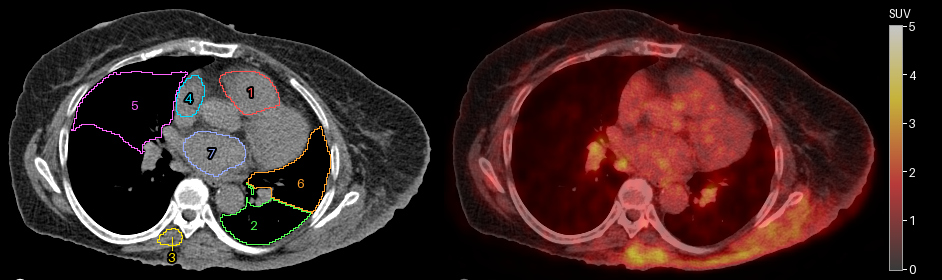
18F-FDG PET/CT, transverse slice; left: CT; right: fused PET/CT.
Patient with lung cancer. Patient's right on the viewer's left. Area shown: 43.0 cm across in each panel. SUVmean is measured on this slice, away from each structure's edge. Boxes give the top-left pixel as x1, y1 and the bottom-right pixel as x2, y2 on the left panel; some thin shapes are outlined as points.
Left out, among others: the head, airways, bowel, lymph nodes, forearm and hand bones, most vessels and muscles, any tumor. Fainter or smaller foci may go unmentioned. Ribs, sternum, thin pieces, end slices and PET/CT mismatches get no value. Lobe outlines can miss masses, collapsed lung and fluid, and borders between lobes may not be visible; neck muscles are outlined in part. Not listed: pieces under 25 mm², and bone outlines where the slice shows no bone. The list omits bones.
The slice passes through the chest.
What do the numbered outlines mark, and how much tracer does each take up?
1: right ventricle, SUVmean 1.5
2: left lower lobe, SUVmean 0.9
3: right deep back muscles, SUVmean 1.2
4: right atrium, SUVmean 1.8
5: right middle lobe, SUVmean 0.6
6: left upper lobe, SUVmean 0.9
7: left atrium, SUVmean 1.8
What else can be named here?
Right lower lobe: x1=68 y1=125 x2=182 y2=233; SUVmean 0.7
Right upper lobe: x1=116 y1=57 x2=212 y2=73
Myocardium: x1=245 y1=106 x2=307 y2=167; SUVmean 1.6
Left ventricle: x1=274 y1=131 x2=287 y2=144
Aorta: x1=200 y1=97 x2=236 y2=127 and x1=216 y1=185 x2=244 y2=213; SUVmean 1.8
Left deep back muscles: x1=191 y1=231 x2=224 y2=254; SUVmean 1.7